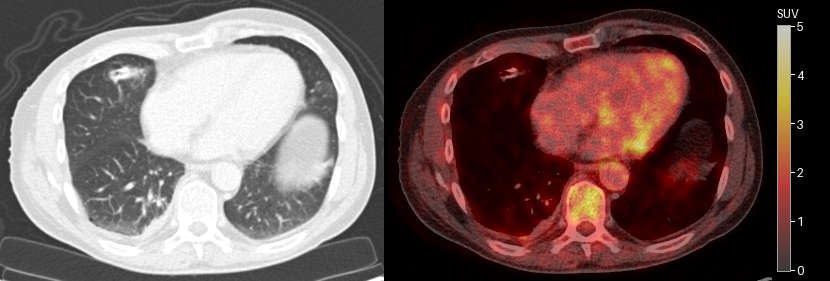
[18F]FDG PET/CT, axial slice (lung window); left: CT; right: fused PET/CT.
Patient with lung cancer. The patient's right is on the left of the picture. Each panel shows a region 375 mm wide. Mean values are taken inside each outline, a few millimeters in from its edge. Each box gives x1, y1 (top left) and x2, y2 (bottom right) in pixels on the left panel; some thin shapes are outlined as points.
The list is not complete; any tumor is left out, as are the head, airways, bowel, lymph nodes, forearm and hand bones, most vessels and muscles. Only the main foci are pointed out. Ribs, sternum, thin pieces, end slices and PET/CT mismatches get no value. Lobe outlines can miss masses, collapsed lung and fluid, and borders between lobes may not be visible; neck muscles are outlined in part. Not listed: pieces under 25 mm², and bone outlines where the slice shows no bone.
Chest.
On this slice:
- Left lower lobe: x1=223 y1=118 x2=338 y2=240; SUVmean about 0.6
- Right lower lobe: x1=71 y1=138 x2=184 y2=240; SUVmean about 0.7
- Right middle lobe: x1=63 y1=53 x2=156 y2=169; SUVmean about 0.5
- Left upper lobe: outline 249,36 285,36 313,50 335,86 338,100 335,117 303,117 292,123 303,103 305,84 302,73 296,61 281,49 234,43; SUVmean about 0.3
- Myocardium: outline 262,53 282,53 295,61 301,85 295,106 281,129 258,151 243,154 234,149 256,140 285,105 292,85 288,64 281,60 260,63 248,75 238,97 213,122 209,122 206,112 232,76; SUVmean about 1.8
- Left atrium: x1=192 y1=127 x2=233 y2=157; SUVmean about 1.6
- Right atrium: x1=142 y1=86 x2=202 y2=149; SUVmean about 1.5
- Left ventricle: x1=212 y1=61 x2=291 y2=148; SUVmean about 2.1
- Right ventricle: x1=171 y1=52 x2=261 y2=114; SUVmean about 1.4
- Aorta: x1=212 y1=163 x2=241 y2=189; SUVmean about 1.7
- Left deep back muscles: x1=203 y1=244 x2=247 y2=263; SUVmean about 0.9
- Right deep back muscles: x1=148 y1=244 x2=193 y2=263; SUVmean about 1.1
- Right scapula: x1=49 y1=174 x2=60 y2=189
- Sternum: x1=176 y1=33 x2=210 y2=51
- Vertebrae (parts of two levels): x1=163 y1=181 x2=231 y2=252 and x1=194 y1=244 x2=201 y2=254; SUVmean about 2.8
- Right ribs: x1=86 y1=52 x2=102 y2=66 and x1=57 y1=75 x2=67 y2=92 and x1=54 y1=104 x2=61 y2=122 and x1=57 y1=140 x2=64 y2=162 and x1=65 y1=184 x2=77 y2=212 and x1=102 y1=241 x2=141 y2=254
- Left ribs: x1=293 y1=33 x2=321 y2=52 and x1=332 y1=72 x2=344 y2=94 and x1=337 y1=116 x2=344 y2=140 and x1=328 y1=167 x2=339 y2=200 and outline 300,233 304,233 301,239 288,248 271,252 255,249 265,244 287,240